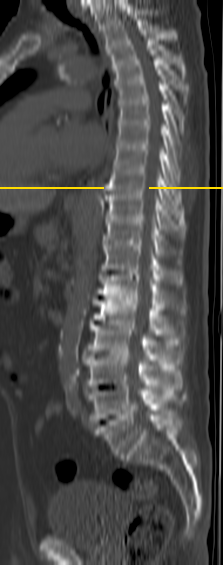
Sagittal CT along the spine; the yellow line, broken over the vertebra, marks the level of the next picture.
The slice is at T9.
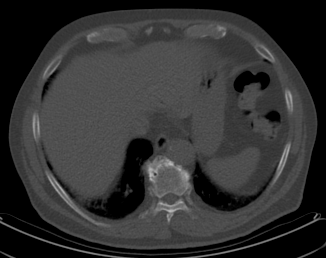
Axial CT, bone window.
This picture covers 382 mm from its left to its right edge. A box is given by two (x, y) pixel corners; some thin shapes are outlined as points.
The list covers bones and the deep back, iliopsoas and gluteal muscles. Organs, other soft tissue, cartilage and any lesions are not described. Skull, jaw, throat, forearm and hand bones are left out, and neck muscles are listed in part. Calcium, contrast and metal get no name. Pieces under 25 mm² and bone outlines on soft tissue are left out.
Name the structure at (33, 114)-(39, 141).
Right rib 8.
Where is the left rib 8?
At (285, 90)-(292, 113).
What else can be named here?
Left paraspinal muscles: (173, 213)-(218, 233)
Right rib 9: outline (47, 174) (54, 179) (82, 213) (97, 223) (108, 226) (97, 225) (73, 209) (56, 191)
T9: (149, 163)-(186, 197) and (144, 201)-(194, 219)
Left rib 9: (272, 144)-(289, 184)
Right rib 7: (43, 60)-(59, 79)
Right paraspinal muscles: (128, 214)-(165, 235)
Part of T8: (167, 212)-(172, 221)
Left rib 7: (256, 45)-(274, 62)